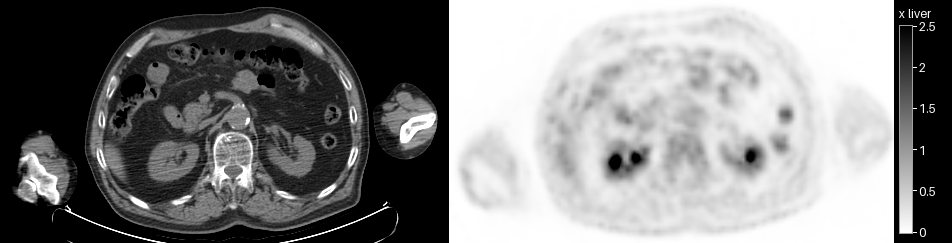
18F-FDG PET/CT, transverse slice; CT on the left, PET in inverted gray scale on the right.
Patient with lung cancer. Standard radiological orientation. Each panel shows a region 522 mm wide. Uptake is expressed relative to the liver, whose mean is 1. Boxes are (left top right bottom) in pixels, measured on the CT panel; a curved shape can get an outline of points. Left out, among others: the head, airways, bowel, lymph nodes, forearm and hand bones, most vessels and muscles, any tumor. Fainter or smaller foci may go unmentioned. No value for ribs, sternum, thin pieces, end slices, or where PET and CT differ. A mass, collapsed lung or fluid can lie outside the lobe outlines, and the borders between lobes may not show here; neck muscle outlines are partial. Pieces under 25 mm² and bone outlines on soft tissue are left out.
The slice passes through the abdomen.
Anatomy and uptake:
Left kidney: (268 135 314 177); mean uptake 1.5 times the liver's
Right kidney: (149 142 199 180); mean uptake 1.6 times the liver's
Liver: (105 143 126 180); here 0.9 times the whole liver's mean
Pancreas: (183 102 210 121); mean uptake 0.6 times the liver's
Aorta: (225 106 249 129); mean uptake 0.8 times the liver's
Inferior vena cava: (199 119 212 128)
Left deep back muscles: (241 187 294 219); mean uptake 0.4 times the liver's
Right deep back muscles: (171 191 227 221); mean uptake 0.3 times the liver's
Left humerus: (400 112 434 142); mean uptake 0.3 times the liver's
Right humerus: (22 153 58 202); mean uptake 0.1 times the liver's
Vertebrae (parts of two levels): (207 132 252 192) and (238 180 245 186); mean uptake 0.9 times the liver's
Right ribs: (107 90 111 97) and (99 112 104 127) and (96 149 105 168) and (130 196 147 208) and (172 196 190 203)
Left ribs: (340 73 350 89) and (350 107 356 122) and (348 148 357 166) and (319 184 335 197) and (277 192 295 198)
Increased uptake in or close to the left kidney lies at (297 150 306 162); peak over 2.5 x liver, where the scale ends. On PET there is increased uptake at (159 154 172 170) and (182 152 193 164), in or next to the right kidney (highest among them: peak over 2.5 x liver, where the scale ends).